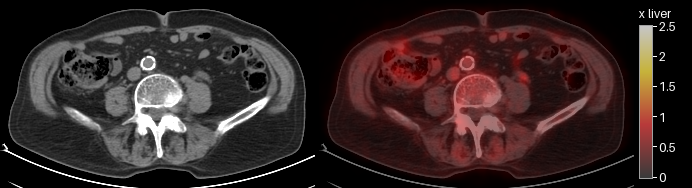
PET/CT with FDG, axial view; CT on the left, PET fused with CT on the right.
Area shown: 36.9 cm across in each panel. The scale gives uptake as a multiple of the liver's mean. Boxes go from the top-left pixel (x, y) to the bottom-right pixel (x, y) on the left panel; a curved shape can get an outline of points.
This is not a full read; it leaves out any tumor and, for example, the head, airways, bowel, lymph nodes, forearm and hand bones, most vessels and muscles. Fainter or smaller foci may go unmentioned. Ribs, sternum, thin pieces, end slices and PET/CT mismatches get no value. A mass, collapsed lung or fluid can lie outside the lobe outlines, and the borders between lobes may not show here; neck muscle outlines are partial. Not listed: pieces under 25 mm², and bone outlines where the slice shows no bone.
Level of the iliac crests.
The aorta is at (141, 55) to (155, 70). IVC at (126, 67) to (140, 80). The left paraspinal muscles are at (164, 128) to (212, 162), about 0.4 x liver. Right paraspinal muscles (105, 129) to (153, 164): about 0.4 x liver. The left psoas muscle is at (185, 80) to (209, 112), about 0.3 x liver. Right psoas muscle (107, 86) to (128, 114): about 0.3 x liver. Left iliac bone: outline (266, 97) (269, 98) (266, 103) (253, 115) (224, 132) (217, 133) (223, 121). The right iliac bone is at (68, 109) to (94, 124). Vertebrae (parts of two levels) outline (154, 74) (171, 78) (181, 92) (177, 102) (171, 106) (143, 106) (139, 110) (156, 126) (164, 117) (168, 117) (177, 130) (166, 129) (160, 136) (160, 156) (157, 155) (155, 137) (149, 126) (136, 121) (124, 123) (135, 113) (134, 95) (137, 85) and (171, 117) to (185, 131) and (137, 123) to (141, 132) and (141, 128) to (145, 133): about 0.6 x liver.